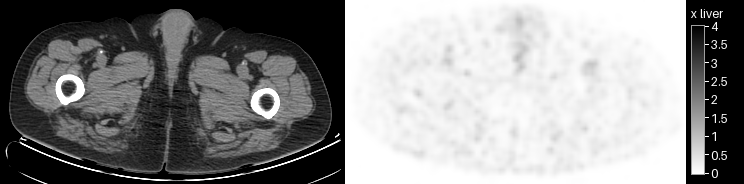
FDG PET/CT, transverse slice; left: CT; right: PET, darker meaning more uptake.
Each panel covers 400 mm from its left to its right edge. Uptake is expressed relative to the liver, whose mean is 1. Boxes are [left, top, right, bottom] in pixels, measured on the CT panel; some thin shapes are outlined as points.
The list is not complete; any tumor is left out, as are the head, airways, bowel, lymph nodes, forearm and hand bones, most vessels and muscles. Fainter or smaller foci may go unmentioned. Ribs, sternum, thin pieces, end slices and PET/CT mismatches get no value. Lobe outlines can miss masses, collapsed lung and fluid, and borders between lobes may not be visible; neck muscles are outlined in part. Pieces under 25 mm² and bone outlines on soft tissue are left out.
Upper thighs.
Left gluteus maximus [212, 128, 278, 156]: mean uptake 0.2 times the liver's. Right gluteus maximus [55, 118, 123, 152]: mean uptake 0.2 times the liver's. Left femur, [251, 88, 279, 118], mean uptake 0.1 times the liver's. Right femur [55, 74, 84, 104]: mean uptake 0.2 times the liver's.